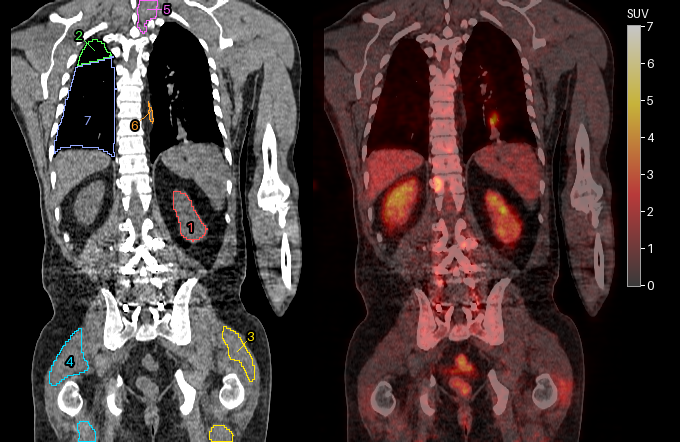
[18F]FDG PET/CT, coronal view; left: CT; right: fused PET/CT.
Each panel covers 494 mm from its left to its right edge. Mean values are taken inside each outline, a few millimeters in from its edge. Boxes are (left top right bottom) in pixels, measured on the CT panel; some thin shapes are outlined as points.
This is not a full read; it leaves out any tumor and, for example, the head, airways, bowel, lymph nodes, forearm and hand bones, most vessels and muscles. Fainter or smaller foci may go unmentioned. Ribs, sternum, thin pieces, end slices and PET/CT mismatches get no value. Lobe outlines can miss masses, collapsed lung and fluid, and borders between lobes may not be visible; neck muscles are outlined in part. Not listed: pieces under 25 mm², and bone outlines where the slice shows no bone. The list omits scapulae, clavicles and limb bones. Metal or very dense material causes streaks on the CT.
The plane lies in the back part of the trunk.
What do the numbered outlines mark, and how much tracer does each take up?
1: left kidney, SUVmean about 3.1
2: right upper lobe, SUVmean about 0.5
3: left gluteus maximus, SUVmean about 0.6
4: right gluteus maximus, SUVmean about 0.6
5: left deep back muscles, SUVmean about 0.5
6: aorta
7: right lower lobe, SUVmean about 0.6
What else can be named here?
Right kidney: (74 180 103 224); SUVmean about 3.5
Liver: (56 150 109 201); SUVmean about 2.0
Left lower lobe: (147 45 222 160); SUVmean about 0.5
Left upper lobe: (154 22 210 81); SUVmean about 0.4
Spleen: (161 144 224 209); SUVmean about 1.4
Right deep back muscles: (110 0 130 35); SUVmean about 0.5
Left gluteus medius: (190 287 240 372); SUVmean about 0.6
Right gluteus medius: (85 294 105 353); SUVmean about 0.7
Left psoas: (154 206 163 227)
Right psoas: (115 212 117 218)
Left hip bone: (170 277 196 344) and (175 369 194 413); SUVmean about 1.4
Right hip bone: (101 288 121 349) and (107 395 120 415) and (117 376 122 387); SUVmean about 1.7
Sacrum: (136 307 175 342) and outline 137,307 139,307 139,312 135,322 135,330 121,345 118,345 116,335 125,329 122,318 131,322 132,315; SUVmean about 1.7
Vertebrae (parts of 16 levels): (131 0 135 8) and (132 13 135 23) and (147 21 153 27) and (129 26 138 36) and (114 34 148 50) and (122 49 127 59) and (137 49 143 68) and (119 69 141 85) and (118 86 139 100) and (118 103 139 117) and (117 120 143 136) and (118 137 144 153) and (119 155 147 171) and (120 174 149 194) and (140 195 150 209) and (123 197 127 209) and (118 219 133 244) and (142 219 152 244) and (147 236 150 242) and (158 242 164 248) and (131 245 152 269) and (140 266 145 274) and (152 279 158 284); SUVmean about 1.6 away from the focus
Right ribs: outline 102,22 103,24 105,24 106,27 104,27 103,29 98,29 91,35 86,36 79,44 77,44 79,39 84,35 85,32 88,32 96,26 99,26 and (103 34 114 42) and (112 47 120 57) and (68 54 75 66) and (116 64 121 76) and (62 73 69 83) and (117 81 120 91) and (59 88 67 98) and (117 99 119 104) and (56 105 62 117) and (51 124 56 136) and (49 144 52 160) and (51 172 55 186) and (117 180 118 184) and (56 208 57 218) and (64 234 67 241)
Left ribs: (168 11 187 25) and (156 19 163 25) and (149 34 155 42) and (199 39 207 50) and (142 51 148 61) and (208 58 214 68) and (141 67 145 76) and (211 75 217 85) and (213 90 218 102) and (214 107 221 117) and (218 124 226 138) and (225 148 230 164) and (227 180 230 192) and (225 215 229 222)
Increased uptake in or close to the left kidney lies at (178 197 182 201) and (186 206 191 213); highest among them: peak SUV 5.0 in this picture. Increased uptake in or close to the right kidney lies at (81 193 90 199) and (89 187 92 190); brightest of these: peak SUV 4.6 in this picture.
Focal uptake in the chest, left of the midline, at (175 112 184 126): peak SUV 4.6 in this picture. Focal uptake in the spine, at (123 180 125 183): peak SUV 4.1 in this picture.